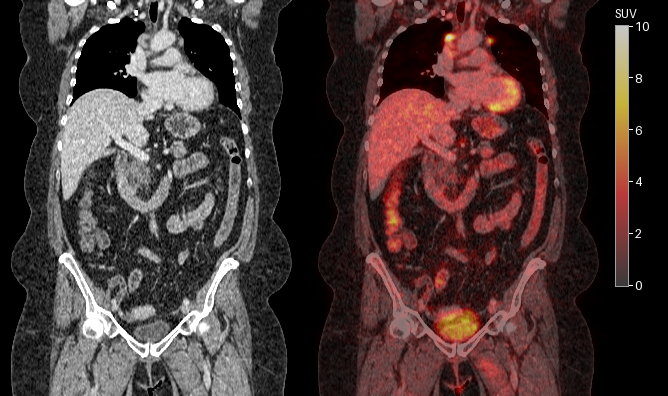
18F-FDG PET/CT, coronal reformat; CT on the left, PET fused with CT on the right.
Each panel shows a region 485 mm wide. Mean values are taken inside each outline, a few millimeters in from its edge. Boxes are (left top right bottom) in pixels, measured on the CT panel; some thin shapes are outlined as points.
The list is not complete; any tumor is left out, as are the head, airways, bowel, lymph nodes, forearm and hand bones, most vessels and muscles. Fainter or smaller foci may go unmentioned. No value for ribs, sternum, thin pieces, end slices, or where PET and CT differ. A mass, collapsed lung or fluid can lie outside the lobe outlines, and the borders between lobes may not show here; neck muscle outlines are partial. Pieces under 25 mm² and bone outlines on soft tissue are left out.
The plane lies in the middle of the trunk.
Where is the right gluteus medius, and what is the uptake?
At (53 274 70 318); mean SUV 1.2.
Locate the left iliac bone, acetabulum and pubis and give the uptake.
Outline 227,257 234,259 237,264 236,267 227,269 217,282 210,311 201,315 190,333 187,335 186,333 177,333 158,356 152,356 150,349 153,343 165,338 188,312 196,310 200,313 204,309 206,295 218,275 218,268; mean SUV 1.5.
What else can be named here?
Pulmonary artery: (149 49 178 65); mean SUV 2.2, below the liver
Right clavicle: (107 2 114 8)
Left gluteus medius: (229 276 239 305)
Left external iliac or femoral vein: (180 302 189 312)
Upper lobe of the right lung: (77 19 142 67); mean SUV 0.5, well below the liver
Right iliopsoas muscle: outline 82,270 92,282 106,291 109,298 107,309 99,307 96,303 82,275 and (80 342 93 359); mean SUV 1.1
Portal or splenic vein: outline 108,129 119,133 124,141 128,141 140,148 147,154 148,159 137,159 126,149 116,144 and (163 148 168 153); mean SUV 2.5, below the liver
Right gluteus minimus: (66 270 81 316); mean SUV 1.0
Right iliac bone, acetabulum and pubis: outline 65,251 69,251 75,261 98,307 111,313 115,322 133,340 143,345 146,343 146,356 140,356 135,352 122,335 109,337 95,318 86,316 86,300 77,284 76,278 69,267 59,262 60,255; mean SUV 1.6
Liver: (60 88 152 200); mean SUV 3.2
Right external iliac artery: (112 298 115 303)
Lower lobe of the left lung: (237 111 239 117)
Right ribs: (108 19 118 23) and (90 28 98 33) and (79 39 84 46) and (75 53 79 57) and (71 66 75 72) and (70 79 75 85) and (66 96 71 104) and (61 116 65 125) and (58 141 60 149) and (56 171 59 177)
Heart muscle: outline 190,75 203,75 213,86 214,95 211,104 199,112 185,112 176,106 176,103 184,107 199,105 206,97 206,88 203,83 197,80 185,80; mean SUV 4.5, above the liver
Right external iliac or femoral vein: (112 304 117 311)
Left ventricle: (176 81 205 106); mean SUV 3.5, similar to the liver
IVC: (137 99 161 115); mean SUV 2.5, below the liver
Right femur: (82 319 102 339); mean SUV 0.9
Right lobe of the thyroid: (145 0 148 3)
Middle lobe of the right lung: (76 66 135 89); mean SUV 0.6, well below the liver
Left iliopsoas muscle: outline 216,267 217,275 203,298 201,309 194,309 190,305 192,298 and (204 325 219 352); mean SUV 1.2
Pancreas: (127 160 147 187) and (171 143 187 157); mean SUV 2.4, below the liver
Bladder: (134 321 168 341); SUV up to 7.1 here
Stomach with its contents: (164 114 200 138); mean SUV 2.8; in or next to it: SUV up to 7.2 here
Lower lobe of the right lung: outline 82,83 118,84 124,88 136,90 136,93 133,97 129,97 122,91 111,87 94,87 79,95 72,102 75,84; mean SUV 0.6, well below the liver
Left atrium: (145 71 184 102); mean SUV 2.7, below the liver
Upper lobe of the left lung: (178 17 238 112); mean SUV 0.6 outside the focus, well below the liver
Aorta: (150 32 175 52) and (150 214 156 232); mean SUV 2.2, below the liver
Left gluteus minimus: (216 276 231 311); mean SUV 1.2
Left femur: (198 321 208 333)
Left clavicle: (194 0 201 7)
Left lobe of the thyroid: (158 0 162 10)
Left external iliac artery: (183 298 189 303)
Right humerus: (65 0 84 5)
Left ribs: (191 19 201 23) and (212 24 220 31) and (225 39 231 44) and (230 53 234 59) and (232 68 236 74) and (235 83 239 91) and (237 99 241 108) and (242 124 247 132) and (246 148 248 157) and (248 178 251 183)
Right atrium: (143 92 159 104); mean SUV 2.5, below the liver
Left humerus: (233 0 243 3)
Increased uptake in or close to the bladder lies at (130 310 170 339); SUV up to 7.2 here.
Focal uptake in the chest, right of the midline, next to the upper lobe of the right lung, at (137 34 147 42): peak above the display maximum of SUV 10. A focus of increased uptake lies at the edge of the upper lobe of the left lung, at (180 38 186 42); SUV up to 7.4 here. Focal uptake in the chest, right of the midline, at (142 51 145 55): SUV up to 4.9 here. Focal uptake in the chest, right of the midline, at (140 45 141 48): SUV up to 4.4 here.
There is also increased uptake at (80 210 90 224) (SUV up to 6.9 here), outside the named organs.